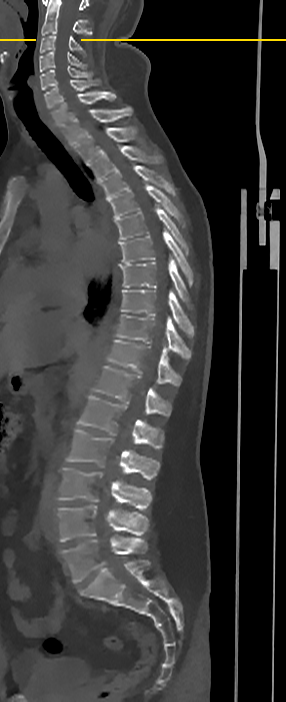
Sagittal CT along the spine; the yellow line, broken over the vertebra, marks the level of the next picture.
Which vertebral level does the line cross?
Level: C3.
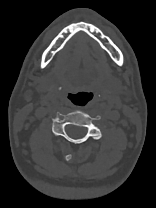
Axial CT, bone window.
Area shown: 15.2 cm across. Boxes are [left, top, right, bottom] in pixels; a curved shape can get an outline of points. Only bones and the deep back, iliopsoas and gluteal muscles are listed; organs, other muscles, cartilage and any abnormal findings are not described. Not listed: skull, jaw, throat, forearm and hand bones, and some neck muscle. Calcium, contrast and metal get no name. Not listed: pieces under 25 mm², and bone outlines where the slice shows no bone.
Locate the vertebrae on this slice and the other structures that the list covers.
C3 vertebra: [50, 110, 101, 144].